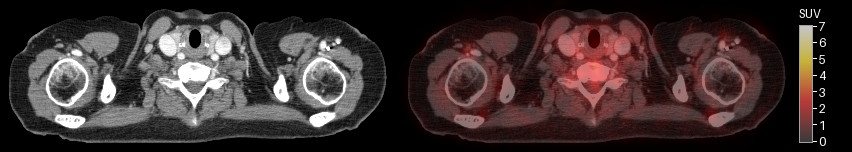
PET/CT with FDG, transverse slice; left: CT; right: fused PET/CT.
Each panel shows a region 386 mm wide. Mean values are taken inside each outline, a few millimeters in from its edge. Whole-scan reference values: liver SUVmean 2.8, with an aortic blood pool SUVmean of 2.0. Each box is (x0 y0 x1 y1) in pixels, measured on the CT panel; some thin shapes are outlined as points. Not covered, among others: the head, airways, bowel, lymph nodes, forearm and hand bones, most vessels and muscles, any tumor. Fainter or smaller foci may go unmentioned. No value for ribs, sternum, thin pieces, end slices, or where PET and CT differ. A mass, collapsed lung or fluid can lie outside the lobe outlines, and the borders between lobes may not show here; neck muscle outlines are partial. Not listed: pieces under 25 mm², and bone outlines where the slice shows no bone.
Lower neck.
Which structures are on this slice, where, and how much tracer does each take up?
On this slice:
- Left thyroid lobe: (208 34 217 54)
- Right thyroid lobe: (172 32 180 41)
- Left deep back muscles (part): (201 94 226 116); SUVmean about 0.9
- Right deep back muscles (part): (158 94 185 116); SUVmean about 0.8
- Left clavicle: (273 75 288 100)
- Right clavicle: (100 74 115 102)
- Left humerus: (303 58 345 104); SUVmean about 0.5
- Right humerus: (46 59 88 106); SUVmean about 0.5
- Left scapula: (310 112 334 126)
- Right scapula: (56 114 83 128); SUVmean about 0.7
- Cervical vertebrae (parts of two levels): (179 63 209 79) and outline 179,71 186,79 181,80 181,83 191,94 199,93 208,82 222,76 225,76 227,81 218,86 208,86 194,104 179,87 159,82 160,77 180,80